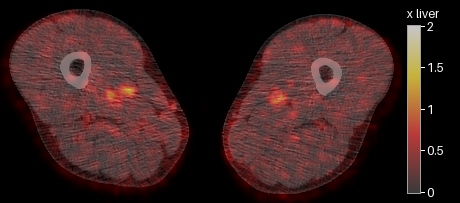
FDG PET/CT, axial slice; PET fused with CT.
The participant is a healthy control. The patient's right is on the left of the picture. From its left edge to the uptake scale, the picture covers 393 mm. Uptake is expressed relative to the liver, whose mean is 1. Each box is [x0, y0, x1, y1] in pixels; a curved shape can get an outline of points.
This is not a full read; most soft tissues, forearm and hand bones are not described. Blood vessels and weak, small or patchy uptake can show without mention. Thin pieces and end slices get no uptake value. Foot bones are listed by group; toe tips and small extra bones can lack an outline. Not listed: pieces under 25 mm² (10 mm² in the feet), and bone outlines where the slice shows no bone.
The slice passes through the thighs.
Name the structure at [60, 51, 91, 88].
Right femur, mean uptake 0.1 times the liver's.
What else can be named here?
Left femur: [311, 57, 341, 95]; mean uptake 0.2 times the liver's